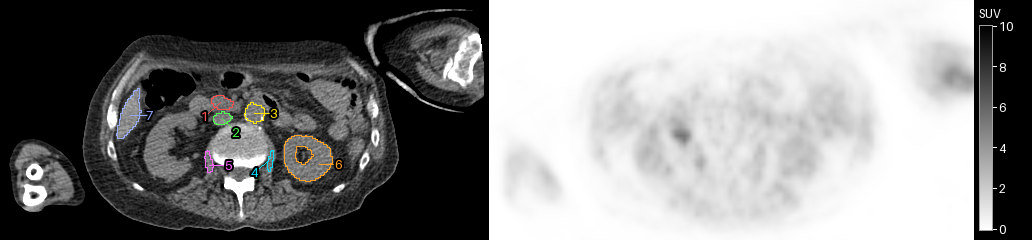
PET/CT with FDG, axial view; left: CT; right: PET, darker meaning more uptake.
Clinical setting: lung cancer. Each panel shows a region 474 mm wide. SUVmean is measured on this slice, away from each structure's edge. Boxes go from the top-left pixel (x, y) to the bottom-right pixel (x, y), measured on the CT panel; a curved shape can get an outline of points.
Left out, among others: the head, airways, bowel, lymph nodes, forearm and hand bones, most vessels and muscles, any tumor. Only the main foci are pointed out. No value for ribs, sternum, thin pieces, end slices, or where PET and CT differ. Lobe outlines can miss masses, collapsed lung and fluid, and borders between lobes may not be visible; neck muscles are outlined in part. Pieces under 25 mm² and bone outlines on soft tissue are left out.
Abdominal level.
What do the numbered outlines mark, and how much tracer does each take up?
1: pancreas, SUVmean 1.4
2: inferior vena cava
3: aorta, SUVmean 1.9
4: left psoas
5: right psoas
6: left kidney, SUVmean 2.1
7: liver
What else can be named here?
Right kidney: (144, 111) to (196, 178); SUVmean 2.2
Spleen: (351, 141) to (363, 155)
Left deep back muscles: (245, 188) to (300, 220); SUVmean 1.4
Right deep back muscles: (176, 188) to (236, 220); SUVmean 1.5
Left humerus: (448, 34) to (481, 84); SUVmean 1.6 away from the focus
Vertebra: (214, 156) to (264, 166) and outline (251, 178) (252, 189) (248, 189) (241, 195) (241, 212) (243, 213) (241, 217) (239, 199) (232, 189) (225, 187) (225, 179) (241, 182); SUVmean 1.5
Right ribs: (108, 107) to (116, 126) and (108, 141) to (115, 158)
Left ribs: (370, 99) to (377, 115) and (371, 130) to (378, 144) and (361, 153) to (369, 167) and (334, 184) to (344, 191)
Increased uptake in or close to the right kidney lies at (186, 129) to (199, 142); peak SUV 5.4 in this picture.
Focal uptake in the left humerus, at (458, 71) to (468, 81): peak SUV 4.3 in this picture.